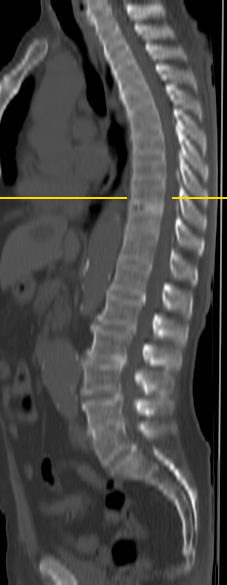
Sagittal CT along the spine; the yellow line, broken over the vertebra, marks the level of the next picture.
The slice is at T9.
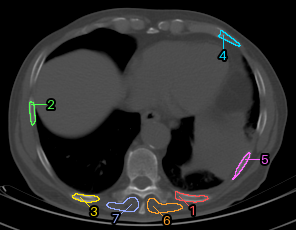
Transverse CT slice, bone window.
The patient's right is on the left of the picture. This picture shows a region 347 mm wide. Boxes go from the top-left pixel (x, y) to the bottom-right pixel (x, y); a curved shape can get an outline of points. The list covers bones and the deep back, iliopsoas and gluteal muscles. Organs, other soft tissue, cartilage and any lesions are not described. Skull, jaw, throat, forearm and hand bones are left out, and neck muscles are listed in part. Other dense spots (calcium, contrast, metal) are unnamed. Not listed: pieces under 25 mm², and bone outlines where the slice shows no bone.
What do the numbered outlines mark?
1: left 9th rib
2: right 7th rib
3: right 9th rib
4: left 5th rib
5: left 8th rib
6: left deep back muscles
7: right deep back muscles
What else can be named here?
Part of T8: (139, 203) to (144, 213)
T9 vertebra: (114, 148) to (168, 202)
Left 6th rib: (255, 71) to (264, 95)
Left 7th rib: (256, 112) to (265, 134)
Right 6th rib: (30, 55) to (43, 85)
Right 8th rib: (37, 148) to (52, 176)
Sternum: (149, 28) to (157, 32)